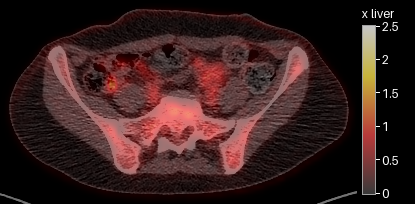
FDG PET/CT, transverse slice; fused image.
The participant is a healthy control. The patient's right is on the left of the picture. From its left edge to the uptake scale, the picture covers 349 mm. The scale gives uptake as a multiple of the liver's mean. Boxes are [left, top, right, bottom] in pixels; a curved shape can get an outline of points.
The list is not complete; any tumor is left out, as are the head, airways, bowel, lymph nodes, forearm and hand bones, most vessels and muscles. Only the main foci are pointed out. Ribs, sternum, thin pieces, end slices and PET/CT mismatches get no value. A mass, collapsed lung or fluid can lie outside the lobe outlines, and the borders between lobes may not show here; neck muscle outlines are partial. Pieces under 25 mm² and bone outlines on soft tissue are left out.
The slice passes through the pelvis.
[{"structure": "left iliac artery", "location": "[212, 85, 217, 90]"}, {"structure": "right iliac artery", "location": "[146, 82, 155, 89]"}, {"structure": "left iliac vein", "location": "[204, 91, 215, 104]"}, {"structure": "right iliac vein", "location": "[147, 90, 157, 101]"}, {"structure": "left paraspinal muscles", "location": "[182, 148, 217, 173]", "uptake": "about 0.2 x liver"}, {"structure": "right paraspinal muscles", "location": "[142, 154, 175, 173]", "uptake": "about 0.2 x liver"}, {"structure": "left gluteus medius", "location": "outline 301,74 306,76 306,89 295,112 255,152 247,153 247,142 256,123", "uptake": "about 0.2 x liver"}, {"structure": "right gluteus medius", "location": "outline 45,73 52,74 66,95 105,136 108,153 99,152 50,112 42,96", "uptake": "about 0.2 x liver"}, {"structure": "left iliopsoas muscle", "location": "outline 283,63 285,70 277,89 254,112 238,116 237,107 227,109 216,99 219,86 234,79 245,88 245,102 249,102 269,89", "uptake": "about 0.2 x liver"}, {"structure": "right psoas muscle", "location": "[115, 83, 146, 110]", "uptake": "about 0.3 x liver"}, {"structure": "right iliacus muscle", "location": "outline 75,82 85,93 114,106 118,115 107,116 92,109 79,95", "uptake": "about 0.2 x liver"}, {"structure": "left iliac bone", "location": "outline 295,46 308,59 306,69 255,120 246,136 243,164 234,173 226,173 219,145 230,138 239,119 254,116 272,99 283,81 289,53", "uptake": "about 0.6 x liver"}, {"structure": "right iliac bone", "location": "outline 56,46 64,51 69,78 80,98 99,116 117,120 123,136 137,145 138,164 134,173 122,172 116,167 106,134 59,81 49,59 50,51", "uptake": "about 0.6 x liver"}, {"structure": "sacrum", "location": "[119, 96, 234, 153]", "uptake": "about 0.8 x liver"}]